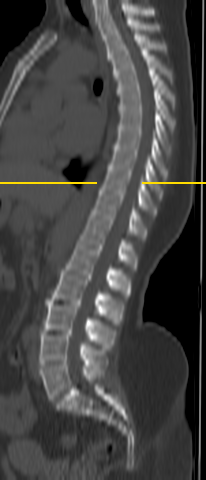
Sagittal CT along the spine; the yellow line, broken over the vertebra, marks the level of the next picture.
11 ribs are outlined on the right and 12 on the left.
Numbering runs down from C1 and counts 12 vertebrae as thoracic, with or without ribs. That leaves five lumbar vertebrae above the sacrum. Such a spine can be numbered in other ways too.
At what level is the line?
The line crosses the T10 vertebral body.
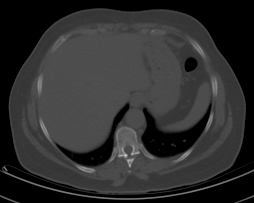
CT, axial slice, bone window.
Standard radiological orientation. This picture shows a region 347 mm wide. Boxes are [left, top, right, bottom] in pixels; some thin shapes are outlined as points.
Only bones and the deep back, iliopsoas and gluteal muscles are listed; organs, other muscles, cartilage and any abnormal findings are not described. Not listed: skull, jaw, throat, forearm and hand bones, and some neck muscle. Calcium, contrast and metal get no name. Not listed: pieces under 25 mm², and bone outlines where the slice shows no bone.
The part of T9 is at [126, 158, 133, 166]. The T10 vertebra is at [116, 127, 139, 156]. Left 6th rib: [190, 40, 205, 58]. Left 7th rib at [212, 76, 216, 97]. The left 8th rib is at [205, 113, 212, 131]. Left 9th rib: [172, 149, 191, 163]. Left 10th rib at [139, 145, 154, 158]. The right 6th rib is at [53, 36, 64, 50]. Right 7th rib at [38, 75, 41, 94]. Right 8th rib: [40, 119, 51, 142]. Right 9th rib at [75, 164, 95, 172]. Right 10th rib at [108, 148, 116, 161]. The left deep back muscles are at [133, 158, 160, 172]. The right deep back muscles are at [101, 160, 126, 178].